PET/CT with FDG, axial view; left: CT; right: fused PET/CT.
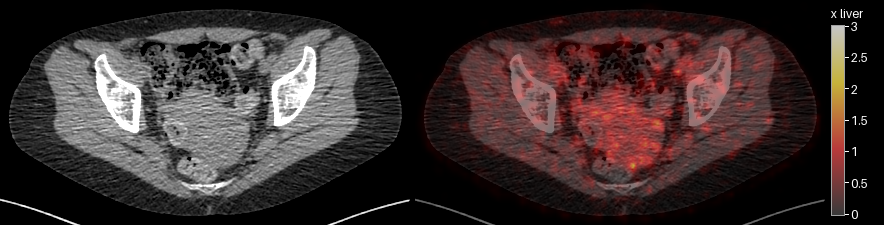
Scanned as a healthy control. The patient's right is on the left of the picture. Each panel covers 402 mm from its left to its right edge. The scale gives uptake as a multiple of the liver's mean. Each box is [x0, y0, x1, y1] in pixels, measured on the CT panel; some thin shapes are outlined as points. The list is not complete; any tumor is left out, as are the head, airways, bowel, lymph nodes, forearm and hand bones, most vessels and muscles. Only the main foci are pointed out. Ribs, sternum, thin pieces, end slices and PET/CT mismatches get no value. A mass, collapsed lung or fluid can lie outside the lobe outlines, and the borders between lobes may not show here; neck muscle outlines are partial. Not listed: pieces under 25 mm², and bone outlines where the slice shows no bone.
The slice passes through the pelvis.
Left external iliac artery at [268, 51, 276, 60]. Right external iliac artery: [131, 54, 139, 66]. Left external iliac vein at [259, 57, 270, 73]. Right external iliac vein: [140, 67, 147, 76]. Left gluteus maximus outline 351,105 355,110 355,124 338,140 299,158 262,183 237,186 243,174 256,162 300,134 321,127: about 0.2 x liver. The right gluteus maximus is at outline 59,113 80,127 159,165 184,190 182,193 169,192 69,143 57,129, about 0.3 x liver. Left gluteus medius [302, 47, 356, 127]: about 0.3 x liver. Right gluteus medius, [48, 61, 94, 127], about 0.3 x liver. Left gluteus minimus, outline 323,48 332,50 327,89 315,110 304,120 299,120 316,87, about 0.4 x liver. The right gluteus minimus is at outline 75,59 82,59 87,65 94,90 111,120 92,109 75,83 72,69, about 0.4 x liver. Left iliopsoas muscle [269, 34, 315, 78]: about 0.5 x liver. Right iliopsoas muscle [91, 44, 141, 84]: about 0.5 x liver. Left iliac bone, [271, 47, 315, 126], about 0.4 x liver. Right iliac bone, [95, 56, 141, 132], about 0.4 x liver. The coccyx or lowest sacrum is at [185, 182, 227, 193].